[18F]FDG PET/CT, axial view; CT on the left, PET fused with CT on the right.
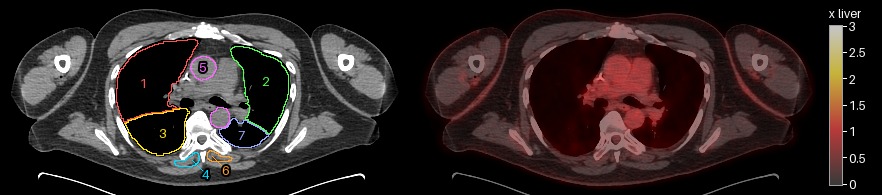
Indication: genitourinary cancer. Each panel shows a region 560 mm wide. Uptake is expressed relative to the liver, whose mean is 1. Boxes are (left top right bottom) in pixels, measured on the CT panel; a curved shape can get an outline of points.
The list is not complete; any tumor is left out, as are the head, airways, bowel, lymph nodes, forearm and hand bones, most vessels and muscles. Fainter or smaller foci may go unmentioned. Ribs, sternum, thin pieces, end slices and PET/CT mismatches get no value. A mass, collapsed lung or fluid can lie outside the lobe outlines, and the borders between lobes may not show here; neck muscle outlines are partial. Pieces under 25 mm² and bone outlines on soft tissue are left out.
Chest.
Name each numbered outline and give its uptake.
1: right upper lobe, mean uptake 0.2 times the liver's
2: left upper lobe, mean uptake 0.2 times the liver's
3: right lower lobe, mean uptake 0.3 times the liver's
4: right deep back muscles, mean uptake 0.3 times the liver's
5: aorta, mean uptake 0.9 times the liver's
6: left deep back muscles, mean uptake 0.3 times the liver's
7: left lower lobe, mean uptake 0.4 times the liver's
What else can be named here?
Pulmonary artery: (188 58 236 104); mean uptake 0.8 times the liver's
Left humerus: (337 54 353 70); mean uptake 0.2 times the liver's
Right humerus: (54 55 70 72); mean uptake 0.2 times the liver's
Left scapula: outline 304,128 306,129 304,136 289,151 287,151 286,147
Right scapula: outline 96,129 100,130 105,135 117,150 116,154 96,135
Sternum: (192 23 221 38)
Vertebrae (parts of two levels): (187 113 211 128) and outline 198,133 208,134 212,141 226,151 225,154 208,146 196,148 182,159 181,153 193,142 192,135 and (200 151 205 161); mean uptake 0.4 times the liver's
Right ribs: (127 46 141 56) and (112 65 118 78) and (109 88 114 106) and (117 117 131 145) and (182 133 191 149)
Left ribs: (237 37 251 45) and (264 50 281 56) and (286 61 294 72) and (290 84 295 100) and outline 286,110 287,117 281,131 272,141 272,143 263,149 271,142 275,136 276,128 282,120 and (211 130 231 151)